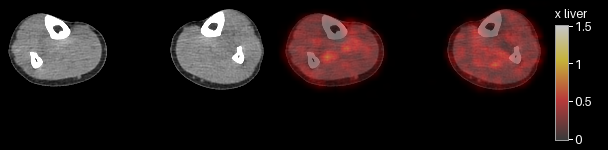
PET/CT with FDG, axial view; CT on the left, PET fused with CT on the right.
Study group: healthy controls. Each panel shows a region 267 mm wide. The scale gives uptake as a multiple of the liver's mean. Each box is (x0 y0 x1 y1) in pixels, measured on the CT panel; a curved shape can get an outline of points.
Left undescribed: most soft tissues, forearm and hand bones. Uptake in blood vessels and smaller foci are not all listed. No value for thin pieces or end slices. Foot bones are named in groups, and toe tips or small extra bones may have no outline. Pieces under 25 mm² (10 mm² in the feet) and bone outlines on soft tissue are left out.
The slice passes through the lower legs.
[{"structure": "left fibula", "location": "(232 46 243 63)"}, {"structure": "right fibula", "location": "(30 52 42 68)"}, {"structure": "left tibia", "location": "(201 12 224 37)", "uptake": "mean uptake 0.1 times the liver's"}, {"structure": "right tibia", "location": "(44 15 69 39)", "uptake": "mean uptake 0.1 times the liver's"}]